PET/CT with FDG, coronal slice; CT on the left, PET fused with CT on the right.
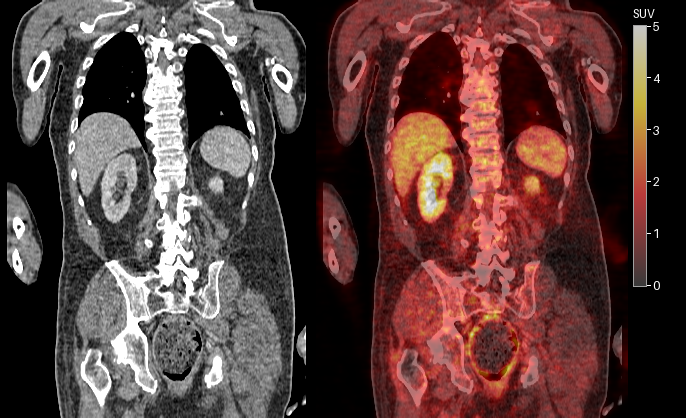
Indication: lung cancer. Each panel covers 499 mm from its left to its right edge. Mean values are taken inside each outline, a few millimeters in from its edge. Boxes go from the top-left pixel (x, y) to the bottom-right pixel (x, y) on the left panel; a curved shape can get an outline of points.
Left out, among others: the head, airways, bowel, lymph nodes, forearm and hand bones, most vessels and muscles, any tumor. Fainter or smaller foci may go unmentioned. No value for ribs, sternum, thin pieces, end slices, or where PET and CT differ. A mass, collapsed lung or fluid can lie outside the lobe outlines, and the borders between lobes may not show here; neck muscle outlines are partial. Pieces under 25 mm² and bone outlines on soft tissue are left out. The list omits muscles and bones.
The plane lies in the back part of the trunk.
On this slice:
- Left kidney: (209, 176) to (222, 190)
- Right kidney: (101, 152) to (135, 222); SUVmean about 3.9
- Liver: (74, 112) to (140, 194); SUVmean about 2.7
- Left lower lobe: (185, 45) to (248, 143); SUVmean about 0.6
- Right lower lobe: (79, 41) to (145, 147); SUVmean about 0.7
- Right upper lobe: (94, 34) to (135, 59); SUVmean about 0.7
- Spleen: (200, 127) to (249, 177); SUVmean about 2.3
Increased uptake in or close to the right kidney lies at (107, 176) to (121, 213) and (111, 159) to (132, 177); highest among them: peak over SUV 5, where the scale ends.